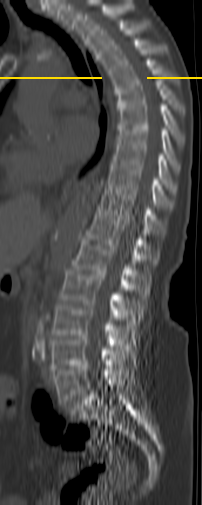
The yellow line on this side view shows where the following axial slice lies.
The slice is at T5.
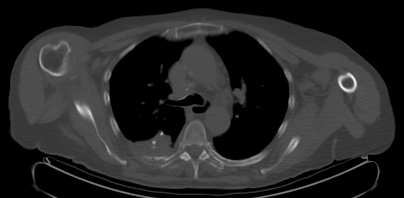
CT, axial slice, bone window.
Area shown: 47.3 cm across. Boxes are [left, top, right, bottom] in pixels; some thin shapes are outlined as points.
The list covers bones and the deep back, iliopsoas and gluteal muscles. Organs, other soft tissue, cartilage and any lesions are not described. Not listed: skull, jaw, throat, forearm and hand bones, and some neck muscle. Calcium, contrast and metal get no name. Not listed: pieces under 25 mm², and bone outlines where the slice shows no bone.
On this slice:
- T5 vertebra: [182, 121, 207, 146] and [192, 162, 197, 178]
- Part of T6: [199, 151, 222, 169] and [181, 152, 190, 159] and [170, 164, 176, 167]
- Left 2nd rib: [258, 39, 270, 52]
- Left 3rd rib: [285, 70, 291, 82]
- Left 4th rib: [289, 96, 293, 108]
- Left 5th rib: [278, 121, 287, 136]
- Left 6th rib: outline 209,144 223,158 235,161 248,159 262,152 266,153 260,160 253,163 226,165 212,157 207,149
- Right 2nd rib: [120, 38, 137, 57]
- Right 3rd rib: [103, 67, 109, 81]
- Right 4th rib: [104, 88, 108, 105]
- Right 5th rib: [108, 114, 118, 136]
- Right 6th rib: outline 179,147 178,152 162,166 142,162 130,155 130,152 133,151 145,157 169,157
- Sternum: [174, 22, 222, 36]
- Left humerus: [337, 72, 356, 92]
- Right humerus: [39, 41, 70, 76]
- Left scapula: outline 294,136 298,136 299,138 295,147 276,165 265,172 262,172 262,169 274,165 279,160
- Right scapula: outline 76,100 84,101 87,104 100,137 108,148 125,163 114,159 108,152 91,121 79,112
- Left deep back muscles: [200, 163, 220, 176]
- Right deep back muscles: [168, 162, 192, 177]